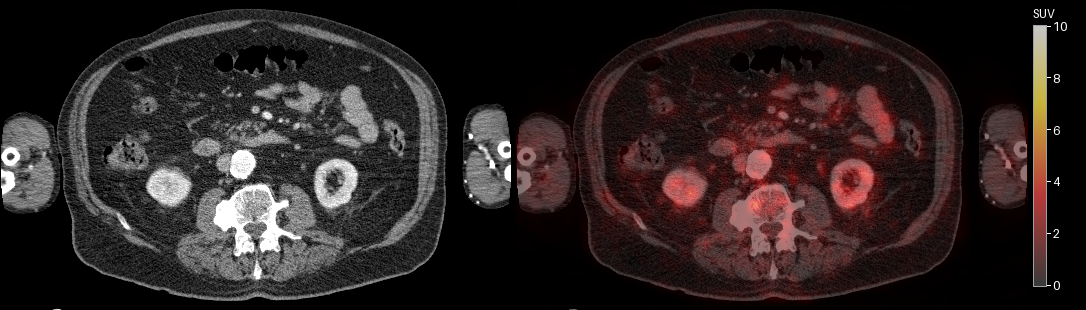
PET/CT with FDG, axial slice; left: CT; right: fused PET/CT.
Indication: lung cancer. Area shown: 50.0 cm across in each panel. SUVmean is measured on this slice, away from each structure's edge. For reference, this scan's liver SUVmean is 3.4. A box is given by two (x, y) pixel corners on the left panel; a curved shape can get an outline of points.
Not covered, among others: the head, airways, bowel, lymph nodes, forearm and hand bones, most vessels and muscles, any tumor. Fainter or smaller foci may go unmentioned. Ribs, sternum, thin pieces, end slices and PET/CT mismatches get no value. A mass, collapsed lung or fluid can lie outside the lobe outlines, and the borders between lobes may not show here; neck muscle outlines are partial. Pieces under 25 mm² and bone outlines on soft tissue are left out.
Abdomen.
Left kidney, (314, 159)-(357, 209), mean SUV 3.1, similar to the liver. Right kidney, (146, 168)-(191, 206), mean SUV 2.7, below the liver. Pancreas at (237, 124)-(247, 129) and (229, 133)-(236, 137). Aorta, (231, 150)-(254, 177), mean SUV 2.2, below the liver. The IVC is at (217, 153)-(230, 170). The left paraspinal muscles are at (266, 241)-(331, 280), mean SUV 0.8. Right paraspinal muscles (183, 247)-(250, 278): mean SUV 0.9. The left psoas muscle is at (284, 187)-(313, 230), mean SUV 0.9. The right psoas muscle is at (197, 190)-(219, 238), mean SUV 1.0. Vertebrae (parts of two levels) (217, 185)-(299, 255) and (260, 239)-(271, 250) and (243, 241)-(253, 252) and (254, 264)-(260, 278): mean SUV 2.3. Right rib: (118, 213)-(128, 227).